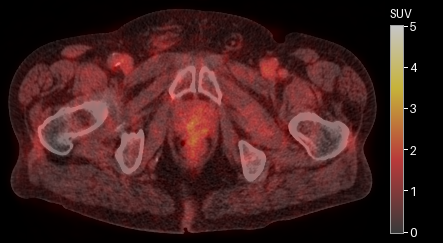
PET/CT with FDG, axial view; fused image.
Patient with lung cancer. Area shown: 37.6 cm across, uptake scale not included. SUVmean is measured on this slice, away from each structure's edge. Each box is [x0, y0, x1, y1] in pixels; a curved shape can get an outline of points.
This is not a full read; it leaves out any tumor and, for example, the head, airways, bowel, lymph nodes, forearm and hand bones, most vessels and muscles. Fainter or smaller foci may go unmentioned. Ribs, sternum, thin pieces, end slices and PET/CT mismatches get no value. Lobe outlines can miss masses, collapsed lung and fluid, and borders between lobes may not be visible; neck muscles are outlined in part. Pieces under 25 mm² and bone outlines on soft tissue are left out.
Pelvic level.
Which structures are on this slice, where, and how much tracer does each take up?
Anatomy and uptake:
- Right femoral artery: [107, 53, 121, 65]
- Right femoral vein: [121, 56, 132, 68]
- Left gluteus maximus: [207, 162, 351, 216]; mean SUV 0.6
- Right gluteus maximus: [32, 157, 169, 213]; mean SUV 0.6
- Left iliopsoas muscle: [286, 80, 314, 108]; mean SUV 1.0
- Right iliopsoas muscle: [75, 63, 106, 90]; mean SUV 1.1
- Left ischium: [238, 140, 264, 181]; mean SUV 0.8
- Left body of the pubic bone: [198, 63, 221, 104]; mean SUV 1.0
- Right ischium: [115, 129, 143, 173]; mean SUV 0.8
- Right pubis: [169, 63, 195, 99]; mean SUV 1.1
- Left femur: [289, 112, 348, 160]; mean SUV 0.6
- Right femur: [37, 99, 107, 154]; mean SUV 0.6